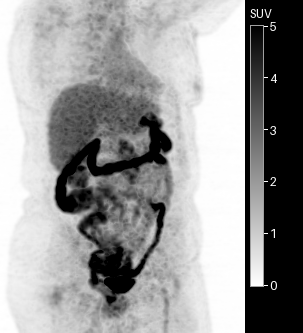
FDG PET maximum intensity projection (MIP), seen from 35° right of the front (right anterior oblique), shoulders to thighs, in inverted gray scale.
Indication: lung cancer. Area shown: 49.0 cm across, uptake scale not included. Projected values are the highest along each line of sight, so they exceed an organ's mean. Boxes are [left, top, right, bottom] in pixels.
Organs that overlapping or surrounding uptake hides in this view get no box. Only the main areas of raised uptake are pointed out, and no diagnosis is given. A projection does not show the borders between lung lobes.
Organs that stand out:
- Liver: [46, 83, 164, 176]; projected value about SUV 3.1
- Left kidney: [112, 137, 144, 189]; peak SUV 4.8 in this picture
- Right kidney: [59, 147, 93, 197]; peak above SUV 5, the top of the scale
- Urinary bladder: [90, 260, 145, 296]; peak above SUV 5, the top of the scale
Further increased uptake at [89, 270, 103, 287] and [104, 290, 117, 306] (brightest of these: peak above SUV 5, the top of the scale) lies outside the named organs, though on this projection it may overlap them. There is also increased uptake at [54, 138, 153, 245], [87, 241, 131, 269], [148, 129, 167, 165] and [148, 113, 161, 128] on this projection (brightest of these: peak above SUV 5, the top of the scale).